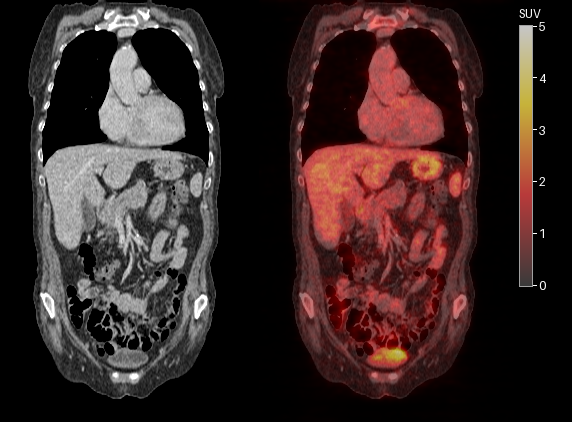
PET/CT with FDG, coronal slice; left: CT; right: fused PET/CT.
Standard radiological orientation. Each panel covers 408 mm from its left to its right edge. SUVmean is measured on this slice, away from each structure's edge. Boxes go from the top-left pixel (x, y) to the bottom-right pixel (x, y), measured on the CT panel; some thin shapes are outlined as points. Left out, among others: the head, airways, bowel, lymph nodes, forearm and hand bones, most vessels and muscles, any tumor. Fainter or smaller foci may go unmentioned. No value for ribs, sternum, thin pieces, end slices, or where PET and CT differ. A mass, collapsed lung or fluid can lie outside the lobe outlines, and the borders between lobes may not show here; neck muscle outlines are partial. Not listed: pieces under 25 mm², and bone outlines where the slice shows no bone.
The plane lies in the front part of the trunk.
| Structure | Location | Uptake |
|---|---|---|
| urinary bladder | (111, 351) to (146, 367) | peak SUV 4.1 in this picture |
| gallbladder | (81, 199) to (95, 232) | SUVmean 1.3, below the liver |
| liver | (45, 144) to (179, 248) | SUVmean 1.9 |
| left lower lobe | (163, 126) to (208, 162) | SUVmean 0.2, well below the liver |
| right lower lobe | (42, 128) to (105, 162) | SUVmean 0.2, well below the liver |
| right middle lobe | (45, 86) to (107, 132) | SUVmean 0.2, well below the liver |
| left upper lobe | (133, 30) to (204, 136) | SUVmean 0.2, well below the liver |
| right upper lobe | (53, 30) to (115, 87) | SUVmean 0.2, well below the liver |
| pancreas | (102, 184) to (146, 226) | SUVmean 1.4, below the liver |
| spleen | (190, 173) to (201, 196) | SUVmean 2.0, similar to the liver |
| stomach | (153, 156) to (183, 179) and (149, 191) to (165, 217) | SUVmean 2.4, above the liver |
| myocardium | outline (149, 94) (162, 94) (179, 105) (186, 126) (185, 134) (179, 142) (161, 145) (160, 143) (142, 142) (138, 138) (131, 111) (141, 114) (149, 136) (155, 141) (172, 141) (179, 136) (182, 130) (180, 118) (168, 102) (154, 100) (149, 104) (145, 104) (142, 98) | SUVmean 1.2, below the liver |
| right atrium | (97, 88) to (127, 140) | SUVmean 1.3, below the liver |
| left ventricle | (133, 99) to (181, 140) | SUVmean 1.4, below the liver |
| right ventricle | (125, 109) to (141, 142) | - |
| aorta | (109, 47) to (137, 104) | SUVmean 1.4, below the liver |
| portal and splenic vein | (95, 165) to (103, 173) | - |
| pulmonary artery | (133, 68) to (149, 91) | SUVmean 1.3, below the liver |
| left iliopsoas | (190, 328) to (192, 335) | - |
| left ilium | (194, 294) to (206, 318) | SUVmean 1.3 |
| left pubic bone near the pubic tubercle | (130, 373) to (138, 380) | - |
| right ilium | (40, 293) to (53, 318) | SUVmean 1.1 |
| right pubic bone near the pubic tubercle | (113, 373) to (117, 376) | - |
| left clavicle | (138, 9) to (148, 20) | - |
| right clavicle | (105, 11) to (113, 20) | - |
| sternum | (109, 15) to (138, 29) | - |
| right ribs | (95, 26) to (99, 31) and (75, 30) to (83, 37) and (60, 45) to (66, 52) and (54, 62) to (59, 68) and (49, 83) to (52, 91) and (44, 101) to (49, 108) and (39, 122) to (44, 130) and (39, 148) to (42, 160) and (39, 174) to (44, 185) | - |
| left ribs | (172, 30) to (178, 35) and (186, 45) to (191, 52) and (194, 60) to (198, 68) and (199, 81) to (203, 89) and (202, 103) to (207, 110) and (206, 122) to (211, 132) and (208, 152) to (211, 164) and (204, 178) to (209, 187) | - |
On PET there is increased uptake at (137, 351) to (140, 353), in or next to the urinary bladder (peak SUV 4.1 in this picture).